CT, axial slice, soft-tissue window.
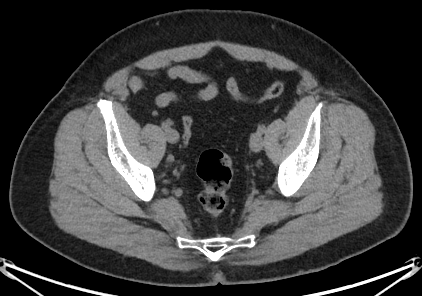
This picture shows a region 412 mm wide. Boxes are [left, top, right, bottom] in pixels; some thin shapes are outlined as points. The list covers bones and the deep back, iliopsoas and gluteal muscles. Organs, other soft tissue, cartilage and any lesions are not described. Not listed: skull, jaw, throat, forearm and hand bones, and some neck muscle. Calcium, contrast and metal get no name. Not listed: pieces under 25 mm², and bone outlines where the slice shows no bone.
The slice passes through the pelvis.
| Structure | Location |
|---|---|
| left iliac bone | [278, 103, 321, 196] |
| right iliac bone | outline 100,100 110,102 126,150 152,173 154,190 149,200 136,195 110,160 106,125 98,106 |
| sacrum | [178, 235, 254, 260] |
| left gluteus maximus | outline 372,184 377,188 380,205 369,219 278,259 257,262 252,258 251,252 258,243 289,222 334,206 |
| right gluteus maximus | [53, 187, 178, 266] |
| left gluteus medius | [298, 109, 372, 210] |
| right gluteus medius | outline 75,114 84,120 80,142 84,160 116,197 134,211 125,211 56,186 54,172 59,133 63,123 |
| left gluteus minimus | [308, 110, 342, 185] |
| right gluteus minimus | outline 90,111 97,112 100,118 106,156 129,192 106,180 87,155 85,126 |
| left iliopsoas muscle | [262, 96, 314, 159] |
| right iliopsoas muscle | [115, 108, 164, 165] |